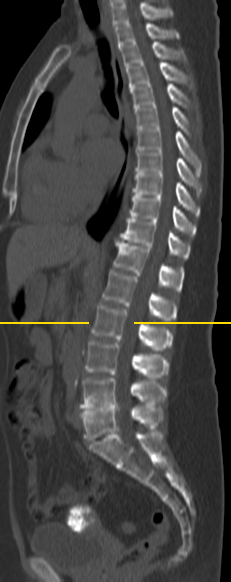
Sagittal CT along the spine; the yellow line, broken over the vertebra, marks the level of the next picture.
The line runs through the body of L2.
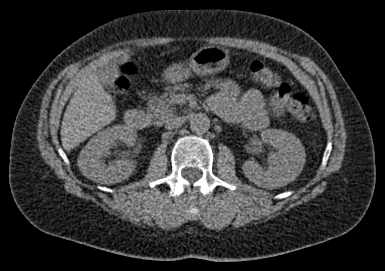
Transverse CT slice, soft-tissue window.
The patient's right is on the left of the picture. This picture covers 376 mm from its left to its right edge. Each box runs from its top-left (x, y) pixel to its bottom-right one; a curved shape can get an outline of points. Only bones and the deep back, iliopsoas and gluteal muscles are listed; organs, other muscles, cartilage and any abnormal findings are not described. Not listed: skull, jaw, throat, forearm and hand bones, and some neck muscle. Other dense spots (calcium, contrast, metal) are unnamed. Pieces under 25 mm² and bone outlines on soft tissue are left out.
On this slice:
L2 vertebra: outline (186, 136) (196, 136) (208, 142) (211, 174) (234, 189) (217, 184) (207, 191) (203, 184) (193, 184) (204, 174) (199, 166) (180, 168) (180, 177) (188, 184) (181, 183) (174, 195) (170, 194) (172, 188) (168, 183) (150, 186) (150, 182) (172, 174) (173, 147) (178, 139)
Left 11th rib: (323, 142) to (331, 163)
Left 12th rib: (275, 192) to (293, 197)
Right 11th rib: (58, 148) to (68, 163)
Right 12th rib: (98, 187) to (111, 191)
Left deep back muscles: (200, 190) to (262, 226)
Right deep back muscles: (116, 188) to (186, 226)
Left psoas: (217, 145) to (236, 178)
Right psoas: (149, 145) to (166, 177)